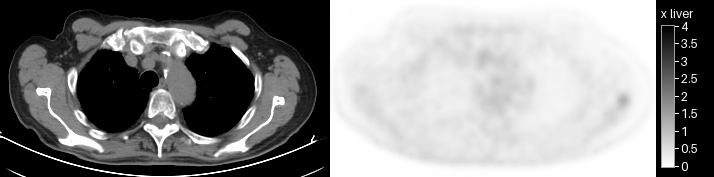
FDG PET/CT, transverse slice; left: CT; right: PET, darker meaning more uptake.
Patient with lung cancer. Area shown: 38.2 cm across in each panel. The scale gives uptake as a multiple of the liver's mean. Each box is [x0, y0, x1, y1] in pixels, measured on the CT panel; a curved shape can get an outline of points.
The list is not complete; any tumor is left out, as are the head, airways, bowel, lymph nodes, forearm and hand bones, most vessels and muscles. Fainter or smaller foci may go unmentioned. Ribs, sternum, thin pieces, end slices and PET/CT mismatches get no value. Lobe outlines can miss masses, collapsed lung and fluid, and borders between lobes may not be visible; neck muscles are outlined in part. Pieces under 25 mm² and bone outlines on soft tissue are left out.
Thoracic level.
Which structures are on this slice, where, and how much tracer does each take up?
Left upper lobe, [183, 46, 253, 136], mean uptake 0.2 times the liver's. Right upper lobe [77, 51, 148, 132]: mean uptake 0.3 times the liver's. The aorta is at [165, 62, 195, 102], mean uptake 0.7 times the liver's. Left deep back muscles, [164, 135, 189, 152], mean uptake 0.5 times the liver's. Right deep back muscles, [128, 134, 154, 152], mean uptake 0.4 times the liver's. Left clavicle at [172, 42, 185, 56]. Right clavicle at [129, 39, 144, 53]. Left scapula: outline 275,96 282,97 283,103 276,105 269,121 247,138 248,147 245,150 216,154 227,144 243,138 265,122 271,113. Right scapula: outline 37,88 49,88 49,105 52,111 72,131 96,140 102,149 86,144 70,145 61,142 59,139 66,136 67,130 50,112 47,98 38,94. Sternum at [133, 27, 184, 45]. The vertebrae (parts of two levels) are at [148, 90, 175, 118] and outline 146,125 159,130 172,125 177,128 175,132 162,140 159,156 156,141 144,129 and [184, 139, 189, 143], mean uptake 0.8 times the liver's. Right ribs at [106, 37, 120, 50] and [68, 71, 76, 93] and [75, 111, 85, 124] and [91, 130, 105, 138]. Left ribs at [196, 42, 207, 51] and [233, 48, 248, 65] and [255, 76, 260, 95] and [239, 108, 253, 128] and outline 180,125 198,136 217,140 211,143 195,142 181,129.